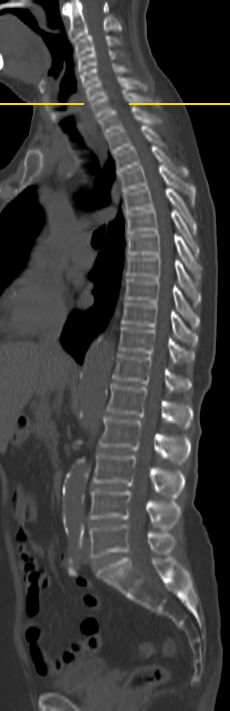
Sagittal CT along the spine; the yellow line, broken over the vertebra, marks the level of the next picture.
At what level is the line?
The line crosses the C7 vertebral body.
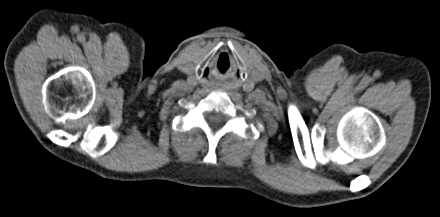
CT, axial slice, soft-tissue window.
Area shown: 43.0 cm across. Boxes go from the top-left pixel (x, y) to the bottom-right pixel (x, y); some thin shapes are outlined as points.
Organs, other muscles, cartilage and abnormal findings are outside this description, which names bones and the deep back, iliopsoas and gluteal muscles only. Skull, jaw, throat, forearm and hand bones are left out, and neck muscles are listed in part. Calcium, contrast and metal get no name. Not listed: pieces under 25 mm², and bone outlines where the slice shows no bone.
C7 at outline (212, 93) (225, 94) (236, 110) (234, 115) (203, 110) (200, 115) (211, 132) (216, 133) (229, 120) (234, 120) (239, 126) (219, 137) (214, 148) (214, 162) (204, 161) (209, 152) (208, 134) (200, 125) (192, 124) (188, 115) (191, 109) (178, 104) (178, 100) (183, 99) (196, 108) and (241, 109) to (254, 116). Part of T1: (235, 120) to (257, 138) and (172, 116) to (193, 130). Left clavicle: (288, 104) to (317, 169). The right clavicle is at (81, 125) to (117, 155). The left humerus is at (337, 107) to (385, 159). Right humerus: (42, 66) to (94, 122). Left scapula: (311, 126) to (354, 164) and (350, 175) to (370, 191). The right scapula is at (48, 129) to (80, 146). Left paraspinal muscles (part) at (220, 136) to (247, 162). The right paraspinal muscles (part) are at (174, 131) to (203, 156).